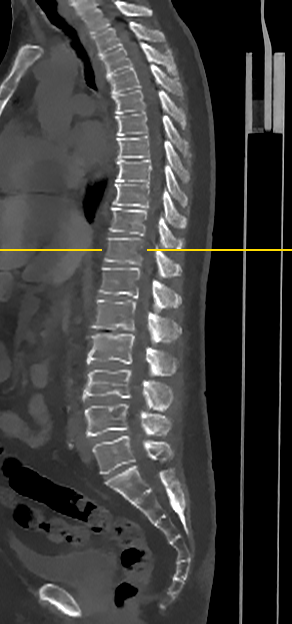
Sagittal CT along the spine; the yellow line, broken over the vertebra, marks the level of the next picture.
The slice is at T11.
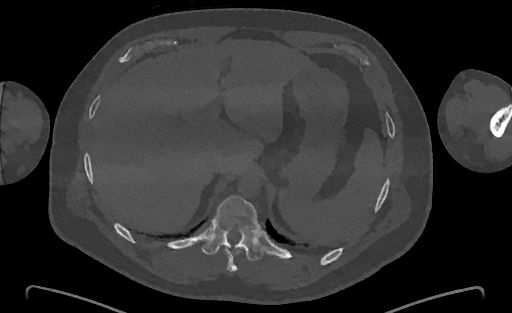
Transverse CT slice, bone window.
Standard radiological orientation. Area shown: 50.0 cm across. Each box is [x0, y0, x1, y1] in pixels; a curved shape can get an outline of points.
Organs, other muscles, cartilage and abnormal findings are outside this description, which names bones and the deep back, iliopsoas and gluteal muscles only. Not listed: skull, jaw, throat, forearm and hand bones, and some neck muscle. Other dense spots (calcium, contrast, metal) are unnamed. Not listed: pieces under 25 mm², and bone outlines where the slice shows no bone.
Structures:
Part of T10: [229, 254, 231, 264]
T11: [202, 196, 263, 259]
Left rib 8: [386, 114, 394, 139]
Left rib 9: [374, 180, 388, 213]
Left rib 10: [319, 248, 340, 265]
Left rib 11: outline 261,231 270,242 294,256 285,258 264,251 257,241
Right rib 8: [89, 97, 99, 119]
Right rib 9: [84, 154, 93, 185]
Right rib 10: [113, 222, 136, 244]
Right rib 11: outline 209,227 210,231 205,239 201,239 187,247 172,248 165,245 168,242 183,240 184,238 201,237
Left humerus: [490, 102, 511, 138]
Left paraspinal muscles: [238, 258, 302, 285]
Right paraspinal muscles: [154, 249, 225, 277]